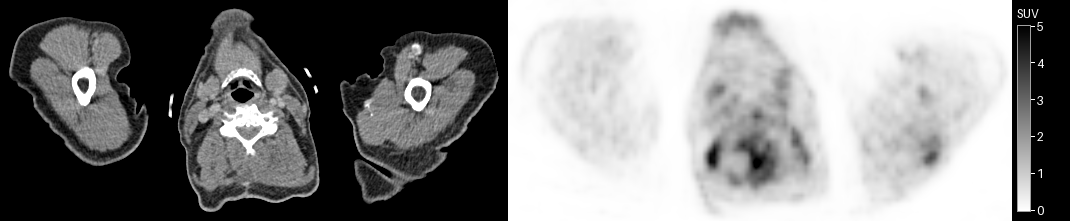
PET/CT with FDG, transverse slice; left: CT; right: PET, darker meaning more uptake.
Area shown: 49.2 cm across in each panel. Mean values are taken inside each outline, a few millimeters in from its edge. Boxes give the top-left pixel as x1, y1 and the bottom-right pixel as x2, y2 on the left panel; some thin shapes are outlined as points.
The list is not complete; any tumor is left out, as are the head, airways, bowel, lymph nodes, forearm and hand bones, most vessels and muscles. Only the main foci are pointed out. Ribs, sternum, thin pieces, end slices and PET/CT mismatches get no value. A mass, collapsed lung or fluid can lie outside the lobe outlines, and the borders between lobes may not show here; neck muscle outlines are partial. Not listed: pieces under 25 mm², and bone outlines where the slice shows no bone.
The slice passes through the middle of the neck.
On this slice:
- Left humerus: x1=405 y1=78 x2=430 y2=111; mean SUV 1.3
- Right humerus: x1=72 y1=67 x2=95 y2=105; mean SUV 0.8
- Cervical vertebra: x1=221 y1=105 x2=277 y2=153; mean SUV 2.4
There is a focus of increased uptake in the middle of the neck, near the midline, next to the spine (peak above the display maximum of SUV 5), at x1=232 y1=142 x2=264 y2=173. There is a focus of increased uptake in the middle of the neck, far right of the midline (SUV up to 4.9 here), at x1=200 y1=145 x2=210 y2=166.